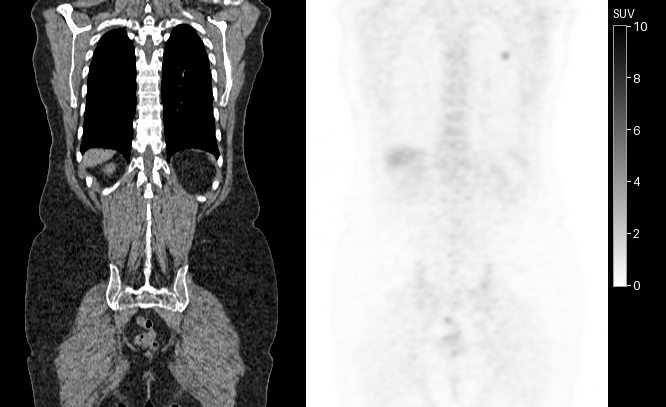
FDG PET/CT, coronal view; CT on the left, PET in inverted gray scale on the right.
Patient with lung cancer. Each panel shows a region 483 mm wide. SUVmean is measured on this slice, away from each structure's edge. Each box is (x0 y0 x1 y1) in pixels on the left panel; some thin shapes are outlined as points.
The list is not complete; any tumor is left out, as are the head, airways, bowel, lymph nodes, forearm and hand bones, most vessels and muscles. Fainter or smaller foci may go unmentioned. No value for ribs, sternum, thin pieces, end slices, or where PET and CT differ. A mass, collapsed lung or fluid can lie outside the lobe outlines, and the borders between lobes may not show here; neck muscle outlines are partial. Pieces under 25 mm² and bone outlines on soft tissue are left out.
The plane lies in the back part of the trunk.
Structures:
Right kidney: (102 163 115 173)
Liver: (83 148 114 166); SUVmean about 2.3
Left lower lobe: (161 41 218 158); SUVmean about 0.5
Right lower lobe: (80 64 135 160); SUVmean about 0.5
Left upper lobe: outline 179,24 186,24 192,28 202,43 206,57 191,44 185,44 179,40 168,40 174,28
Right upper lobe: (89 28 134 72); SUVmean about 0.5
Spleen: (208 156 212 160)
Left deep back muscles: (152 184 191 284) and (152 0 168 20); SUVmean about 0.6
Right deep back muscles: (102 188 146 284) and (127 0 144 22); SUVmean about 0.6
Left gluteus maximus: (173 289 238 406); SUVmean about 0.6
Right gluteus maximus: (58 281 124 406); SUVmean about 0.5
Left gluteus medius: (189 276 196 286)
Left ilium: (174 264 187 310); SUVmean about 1.2
Right ilium: (106 264 119 308); SUVmean about 1.1
Sacrum: (116 274 178 310); SUVmean about 1.0
Left scapula: outline 208,17 213,21 219,21 220,19 225,21 225,50 229,60 231,83 223,106 220,102 226,87 223,36 219,28 208,20 and (224 0 241 5); SUVmean about 0.9
Right scapula: outline 61,4 69,4 71,20 77,28 84,28 89,24 89,29 77,33 73,41 73,67 70,82 75,98 74,108 71,104 69,83 73,34 64,15 57,8; SUVmean about 0.9
Vertebrae (parts of 17 levels): (145 4 151 12) and (144 17 153 23) and (129 21 167 37) and (135 36 144 44) and (152 36 160 44) and (138 51 146 65) and (150 51 158 65) and (138 66 158 80) and (138 81 158 95) and (138 96 160 108) and (138 109 160 123) and (136 124 160 138) and (135 139 160 153) and (136 158 142 168) and (153 158 160 170) and (136 171 141 185) and (153 173 154 181) and (155 173 160 185) and (142 174 144 181) and (144 184 152 196) and (147 204 149 218) and (147 221 149 235) and (145 238 151 252) and (145 253 149 265); SUVmean about 1.5
Right ribs: (98 19 127 29) and (128 32 134 38) and (90 36 99 44) and (134 49 138 55) and (86 51 91 59) and (136 62 138 68) and (83 68 87 78) and (82 86 85 97) and (80 103 83 115) and (134 122 135 127) and (78 128 82 138) and (132 143 134 147) and (77 152 80 160) and (128 159 135 172) and (86 176 90 187) and (102 182 118 194)
Left ribs: (183 13 191 18) and (169 19 181 25) and (192 23 204 33) and (163 34 168 40) and (203 39 211 50) and (158 49 162 55) and (208 54 214 65) and (158 62 160 68) and (212 69 215 82) and (213 88 216 100) and (213 109 217 121) and (216 129 219 140) and (217 156 221 166) and (162 161 168 172) and (213 180 217 188) and (197 195 204 200)